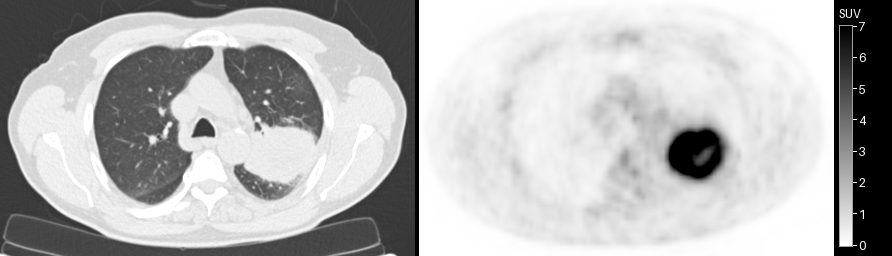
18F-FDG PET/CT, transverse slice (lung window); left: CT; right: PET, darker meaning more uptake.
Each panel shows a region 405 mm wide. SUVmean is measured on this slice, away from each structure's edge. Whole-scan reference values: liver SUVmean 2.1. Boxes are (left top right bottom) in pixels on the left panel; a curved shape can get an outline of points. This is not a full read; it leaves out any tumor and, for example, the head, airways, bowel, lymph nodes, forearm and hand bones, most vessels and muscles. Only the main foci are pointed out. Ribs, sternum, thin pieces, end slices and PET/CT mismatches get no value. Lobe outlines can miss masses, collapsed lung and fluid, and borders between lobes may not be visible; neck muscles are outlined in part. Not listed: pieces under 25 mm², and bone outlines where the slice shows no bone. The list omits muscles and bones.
The slice passes through the chest.
[{"structure": "left lower lobe", "location": "(253 188 293 199) and (234 165 253 185)"}, {"structure": "right lower lobe", "location": "outline 180,175 181,181 175,190 162,201 155,204 136,201 137,197 166,185"}, {"structure": "left upper lobe", "location": "(223 45 323 142)", "uptake": "SUVmean 0.5, well below the liver"}, {"structure": "right upper lobe", "location": "(94 46 212 199)", "uptake": "SUVmean 0.5, well below the liver"}, {"structure": "aorta", "location": "(190 74 232 116) and (217 129 250 164)", "uptake": "SUVmean 1.6, below the liver"}]
Increased uptake in the chest, left of the midline, next to the aorta covers (247 125 308 181) (peak above SUV 7, the top of the scale).